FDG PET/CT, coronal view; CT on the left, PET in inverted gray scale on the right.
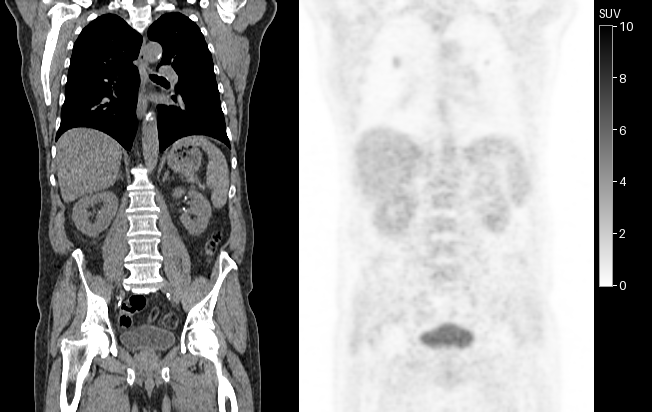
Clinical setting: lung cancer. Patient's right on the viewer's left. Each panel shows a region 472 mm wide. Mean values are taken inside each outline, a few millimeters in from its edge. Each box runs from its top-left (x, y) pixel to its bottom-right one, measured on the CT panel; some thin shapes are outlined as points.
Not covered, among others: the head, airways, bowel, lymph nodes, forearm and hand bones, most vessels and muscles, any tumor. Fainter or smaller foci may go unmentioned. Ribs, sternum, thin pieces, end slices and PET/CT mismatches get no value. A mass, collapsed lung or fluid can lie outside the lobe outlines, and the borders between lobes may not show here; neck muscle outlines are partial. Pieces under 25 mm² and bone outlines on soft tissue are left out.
The plane lies in the middle of the trunk.
[{"structure": "left adrenal gland", "location": "(163, 170) to (168, 179)"}, {"structure": "right adrenal gland", "location": "(116, 169) to (123, 179)"}, {"structure": "urinary bladder", "location": "(120, 326) to (173, 349)", "uptake": "peak SUV 5.8 in this picture"}, {"structure": "left kidney", "location": "(180, 189) to (210, 235) and (172, 187) to (184, 198)", "uptake": "SUVmean about 2.0, similar to the liver"}, {"structure": "right kidney", "location": "(71, 191) to (117, 237)", "uptake": "SUVmean about 2.2, similar to the liver"}, {"structure": "liver", "location": "(56, 127) to (123, 201)", "uptake": "SUVmean about 2.1"}, {"structure": "left lower lobe", "location": "(157, 79) to (229, 149) and (171, 96) to (175, 100)", "uptake": "SUVmean about 0.4, well below the liver"}, {"structure": "right lower lobe", "location": "(56, 64) to (139, 149)", "uptake": "SUVmean about 0.4, well below the liver"}, {"structure": "left upper lobe", "location": "(147, 13) to (215, 91)", "uptake": "SUVmean about 0.4, well below the liver"}, {"structure": "right upper lobe", "location": "(68, 15) to (140, 72)", "uptake": "SUVmean about 0.4, well below the liver"}, {"structure": "spleen", "location": "outline (190, 135) (201, 135) (209, 140) (218, 148) (226, 161) (228, 188) (226, 199) (221, 207) (215, 207) (211, 199) (213, 189) (206, 183) (208, 155) (205, 150) (200, 145) (179, 145) (175, 149) (171, 149) (173, 142)", "uptake": "SUVmean about 1.7, below the liver"}, {"structure": "stomach", "location": "(167, 146) to (201, 175)", "uptake": "SUVmean about 1.6, below the liver"}, {"structure": "aorta", "location": "(141, 114) to (158, 169) and (145, 43) to (161, 63)", "uptake": "SUVmean about 1.6, below the liver"}, {"structure": "left iliac vein", "location": "(160, 281) to (178, 304)", "uptake": "SUVmean about 1.6, below the liver"}, {"structure": "pulmonary artery", "location": "(160, 67) to (177, 83)", "uptake": "SUVmean about 1.4, below the liver"}, {"structure": "left gluteus medius", "location": "(224, 272) to (243, 332)", "uptake": "SUVmean about 1.1"}, {"structure": "right gluteus medius", "location": "(49, 258) to (75, 344)", "uptake": "SUVmean about 1.1"}, {"structure": "left gluteus minimus", "location": "(215, 287) to (231, 334)", "uptake": "SUVmean about 0.9"}, {"structure": "right gluteus minimus", "location": "outline (79, 285) (83, 287) (86, 312) (78, 329) (73, 330) (67, 336) (63, 336) (77, 310) (77, 287)", "uptake": "SUVmean about 1.1"}, {"structure": "left iliopsoas", "location": "outline (158, 197) (162, 200) (168, 213) (168, 218) (186, 251) (190, 282) (192, 283) (199, 275) (204, 275) (205, 277) (208, 275) (215, 262) (217, 262) (217, 278) (213, 286) (200, 301) (190, 308) (187, 308) (180, 301) (164, 269) (160, 242) (162, 232) (158, 226) (158, 217) (161, 212) (161, 208) (157, 203) and (211, 365) to (217, 372)", "uptake": "SUVmean about 0.9"}, {"structure": "right iliopsoas", "location": "(84, 199) to (128, 297)", "uptake": "SUVmean about 1.0"}, {"structure": "left ilium and acetabulum", "location": "outline (221, 251) (227, 253) (234, 262) (236, 269) (230, 269) (224, 275) (218, 287) (211, 315) (213, 329) (195, 330) (189, 338) (184, 339) (183, 353) (181, 351) (181, 335) (185, 320) (190, 309) (200, 302) (214, 286) (218, 278)", "uptake": "SUVmean about 1.0"}, {"structure": "left inferior pubic (ischiopubic) ramus", "location": "(161, 367) to (168, 381)"}, {"structure": "right ilium and acetabulum", "location": "outline (75, 249) (81, 251) (81, 265) (83, 266) (83, 274) (88, 286) (94, 294) (100, 296) (105, 302) (109, 329) (114, 337) (115, 355) (112, 355) (109, 351) (106, 353) (108, 346) (99, 334) (82, 330) (82, 324) (87, 314) (88, 300) (77, 262) (72, 254)", "uptake": "SUVmean about 1.0"}, {"structure": "right inferior pubic (ischiopubic) ramus", "location": "(127, 369) to (134, 385)"}, {"structure": "sacrum", "location": "(131, 287) to (156, 293)"}, {"structure": "left clavicle", "location": "(188, 0) to (195, 3)"}, {"structure": "right clavicle", "location": "(70, 0) to (90, 6)", "uptake": "SUVmean about 1.0"}, {"structure": "left femur", "location": "outline (197, 328) (212, 330) (217, 339) (217, 359) (221, 374) (225, 376) (232, 388) (237, 411) (219, 411) (218, 375) (215, 363) (203, 355) (193, 355) (188, 349) (188, 333)", "uptake": "SUVmean about 0.5"}, {"structure": "right femur", "location": "(60, 330) to (107, 411)", "uptake": "SUVmean about 0.6"}, {"structure": "left humerus", "location": "(218, 0) to (245, 12)", "uptake": "SUVmean about 0.4"}, {"structure": "right humerus", "location": "(42, 0) to (51, 5)"}, {"structure": "left scapula", "location": "(216, 2) to (234, 23) and (200, 0) to (207, 8)", "uptake": "SUVmean about 0.8"}, {"structure": "right scapula", "location": "outline (59, 0) (76, 2) (80, 8) (76, 18) (63, 21) (59, 26) (48, 67) (50, 102) (46, 104) (41, 81) (41, 66) (46, 39) (51, 27) (51, 15) (48, 14) (48, 11) (54, 2)", "uptake": "SUVmean about 1.0"}, {"structure": "vertebrae (parts of 8 levels)", "location": "(122, 0) to (131, 1) and (115, 0) to (150, 21) and (148, 0) to (153, 3) and (132, 22) to (146, 31) and (130, 169) to (152, 188) and (127, 191) to (156, 211) and (127, 215) to (156, 235) and (127, 238) to (158, 259) and (127, 262) to (159, 282)", "uptake": "SUVmean about 2.0"}, {"structure": "right ribs", "location": "(108, 2) to (116, 8) and (87, 13) to (95, 20) and (75, 28) to (79, 33) and (68, 41) to (72, 48) and (65, 58) to (68, 66) and (61, 75) to (65, 85) and (59, 94) to (64, 106) and (55, 118) to (59, 130) and (51, 146) to (54, 156) and (51, 174) to (53, 184)"}, {"structure": "left ribs", "location": "(157, 2) to (173, 10) and (190, 15) to (196, 20) and (201, 28) to (205, 35) and (208, 43) to (213, 51) and (214, 66) to (217, 72) and (218, 84) to (222, 93) and (221, 103) to (226, 113) and (226, 127) to (231, 138) and (232, 157) to (235, 168) and (229, 185) to (234, 196)"}]